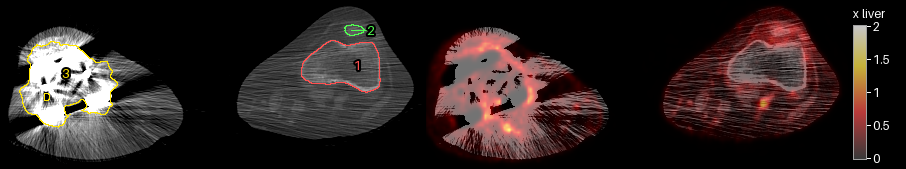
18F-FDG PET/CT, axial view (bone window); left: CT; right: fused PET/CT.
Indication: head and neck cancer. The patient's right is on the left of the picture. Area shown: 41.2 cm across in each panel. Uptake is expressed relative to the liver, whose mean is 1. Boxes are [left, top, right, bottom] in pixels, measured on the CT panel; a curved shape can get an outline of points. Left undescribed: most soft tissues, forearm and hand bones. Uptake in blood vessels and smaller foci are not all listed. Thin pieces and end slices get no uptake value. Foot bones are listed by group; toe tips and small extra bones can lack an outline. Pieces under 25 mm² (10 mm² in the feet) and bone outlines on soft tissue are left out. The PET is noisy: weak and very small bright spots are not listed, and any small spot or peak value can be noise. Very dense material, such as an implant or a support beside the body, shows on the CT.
Knee region.
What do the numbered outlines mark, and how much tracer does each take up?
1: left femur, mean uptake 0.1 times the liver's
2: left patella
3: right femur, mean uptake 0.2 times the liver's
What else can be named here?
Right tibia: [42, 124, 59, 128]
There is a focus of increased uptake in the right knee region (peak uptake 1.5 times the liver's mean), at [77, 123, 87, 132]. A blood vessel, other physiologic uptake, inflammation or a lesion can look like this.